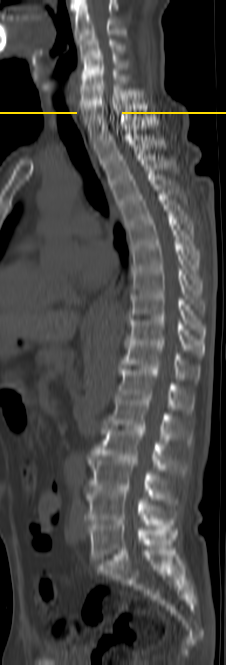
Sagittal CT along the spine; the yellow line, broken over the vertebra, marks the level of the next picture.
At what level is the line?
Level: C7.
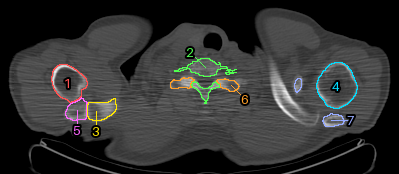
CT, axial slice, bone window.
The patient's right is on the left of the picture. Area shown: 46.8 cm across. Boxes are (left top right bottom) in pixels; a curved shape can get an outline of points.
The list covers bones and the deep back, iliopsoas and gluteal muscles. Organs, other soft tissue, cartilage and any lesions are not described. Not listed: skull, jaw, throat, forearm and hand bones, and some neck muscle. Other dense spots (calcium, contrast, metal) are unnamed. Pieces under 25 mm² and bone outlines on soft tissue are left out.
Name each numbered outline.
1: right humerus
2: C7 vertebra
3: right clavicle
4: left humerus
5: right scapula
6: T1 vertebra
7: left scapula
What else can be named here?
Left 1st rib: (238 79 245 82)
Left clavicle: outline 274,71 297,103 307,112 318,114 314,124 303,124 281,108 271,84
Left deep back muscles: (212 93 233 118)
Right deep back muscles: (174 92 197 116)